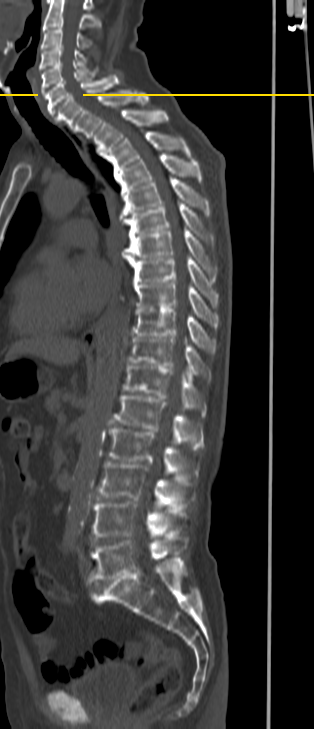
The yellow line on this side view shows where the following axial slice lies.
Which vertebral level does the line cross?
The line runs through the body of C6.
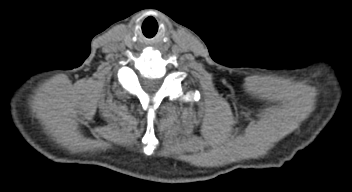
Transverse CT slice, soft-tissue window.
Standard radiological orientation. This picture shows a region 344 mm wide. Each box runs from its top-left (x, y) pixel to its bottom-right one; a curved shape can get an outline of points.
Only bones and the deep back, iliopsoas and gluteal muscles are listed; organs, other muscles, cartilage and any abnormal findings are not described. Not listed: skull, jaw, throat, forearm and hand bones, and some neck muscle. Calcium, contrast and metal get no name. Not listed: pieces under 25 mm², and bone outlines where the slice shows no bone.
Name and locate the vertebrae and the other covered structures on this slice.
| Structure | Location |
|---|---|
| C6 vertebra | (120, 47) to (176, 74) |
| part of C7 | (152, 72) to (185, 108) and (119, 67) to (148, 108) |
| part of T1 | (143, 109) to (156, 154) and (183, 92) to (198, 100) |
| left deep back muscles (part) | (157, 106) to (191, 148) |
| right deep back muscles (part) | (106, 98) to (139, 139) |